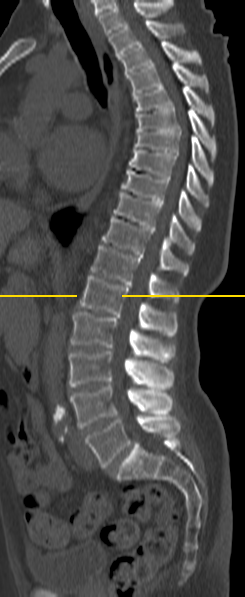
Sagittal CT along the spine; the yellow line, broken over the vertebra, marks the level of the next picture.
The line crosses the L1 vertebral body.
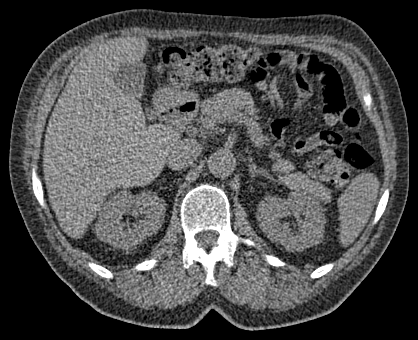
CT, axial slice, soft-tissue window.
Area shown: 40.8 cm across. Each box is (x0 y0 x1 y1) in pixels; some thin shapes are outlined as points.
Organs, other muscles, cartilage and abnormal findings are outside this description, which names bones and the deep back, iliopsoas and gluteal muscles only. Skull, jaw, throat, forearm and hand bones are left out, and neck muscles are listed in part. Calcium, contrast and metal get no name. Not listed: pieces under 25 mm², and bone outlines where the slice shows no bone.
Structures:
Part of T12: (194 247 223 284)
L1 vertebra: (181 185 253 267)
Left 10th rib: (375 190 388 221)
Left 11th rib: (312 263 333 276)
Left 12th rib: (267 256 285 266)
Right 10th rib: (32 168 42 201)
Right 11th rib: (89 262 111 276)
Right 12th rib: (135 260 154 269)
Left deep back muscles: (220 253 300 306)
Right deep back muscles: (121 260 200 304)
Left psoas: (237 205 248 229)
Right psoas: (169 214 177 236)